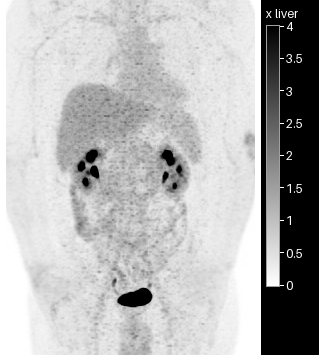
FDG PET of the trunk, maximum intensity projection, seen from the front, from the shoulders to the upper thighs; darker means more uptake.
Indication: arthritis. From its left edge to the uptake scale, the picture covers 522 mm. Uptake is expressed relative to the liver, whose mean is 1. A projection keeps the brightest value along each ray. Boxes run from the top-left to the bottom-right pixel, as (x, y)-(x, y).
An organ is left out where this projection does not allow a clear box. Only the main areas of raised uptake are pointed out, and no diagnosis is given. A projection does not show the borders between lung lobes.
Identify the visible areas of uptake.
From top to bottom:
- Heart: (112, 59)-(190, 111); peak uptake 1.9 times the liver's mean
- Liver: (55, 80)-(160, 178); projected value about 1.4 x the liver's mean
- Spleen: (153, 97)-(202, 167); projected value about 1.0 x the liver's mean
- Left kidney: (152, 138)-(190, 201); peak over 4 x liver, where the scale ends
- Right kidney: (67, 138)-(107, 198); peak over 4 x liver, where the scale ends
- Urinary bladder: (115, 283)-(152, 309); peak over 4 x liver, where the scale ends